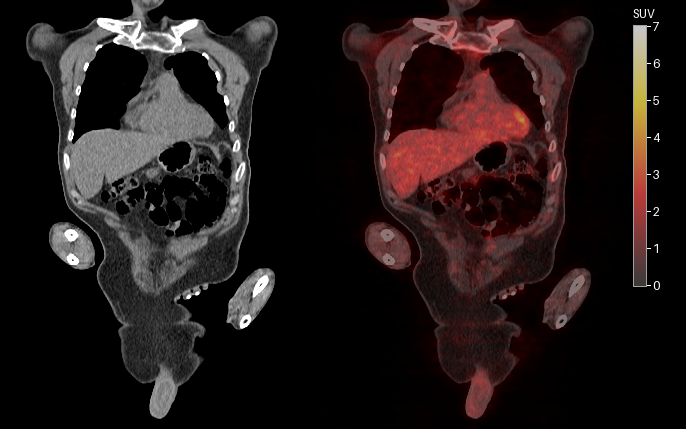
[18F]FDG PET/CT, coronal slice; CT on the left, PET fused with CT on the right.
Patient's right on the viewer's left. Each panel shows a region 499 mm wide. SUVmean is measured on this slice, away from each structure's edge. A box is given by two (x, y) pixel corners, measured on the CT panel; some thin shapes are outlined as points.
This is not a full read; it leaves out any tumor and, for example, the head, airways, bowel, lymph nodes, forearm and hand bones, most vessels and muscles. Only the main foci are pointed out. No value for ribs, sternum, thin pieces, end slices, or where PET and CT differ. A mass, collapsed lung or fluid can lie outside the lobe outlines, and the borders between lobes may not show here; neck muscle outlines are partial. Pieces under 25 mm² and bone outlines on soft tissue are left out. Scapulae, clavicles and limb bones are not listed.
The plane lies in the front part of the trunk.
| Structure | Location | Uptake |
|---|---|---|
| liver | (70, 129)-(176, 198) | SUVmean about 2.1 |
| right middle lobe | (72, 90)-(135, 140) | SUVmean about 0.5, well below the liver |
| left upper lobe | (165, 52)-(227, 126) | SUVmean about 0.4, well below the liver |
| right upper lobe | (80, 43)-(145, 95) | SUVmean about 0.5, well below the liver |
| stomach | (145, 141)-(195, 177) | SUVmean about 0.3, well below the liver |
| myocardium | (180, 103)-(213, 136) | - |
| right atrium | (124, 90)-(142, 123) | SUVmean about 1.2, below the liver |
| left ventricle | (190, 111)-(209, 134) | SUVmean about 2.4, similar to the liver |
| right ventricle | (139, 81)-(193, 138) | SUVmean about 1.7, below the liver |
| pulmonary artery | (158, 73)-(176, 83) | - |
| sternum | (135, 32)-(176, 51) | - |
| right ribs | (113, 36)-(121, 44) and (96, 45)-(101, 50) and (83, 64)-(87, 70) and (76, 86)-(79, 95) and (71, 109)-(75, 117) and (68, 131)-(72, 140) and (63, 154)-(67, 168) | - |
| left ribs | (202, 52)-(208, 59) and (216, 71)-(219, 80) and (224, 96)-(228, 104) and (230, 122)-(234, 130) and (233, 141)-(239, 151) and (236, 161)-(243, 179) | - |